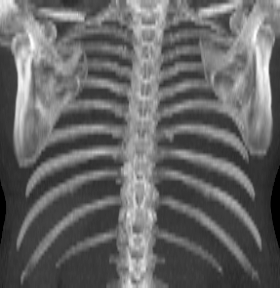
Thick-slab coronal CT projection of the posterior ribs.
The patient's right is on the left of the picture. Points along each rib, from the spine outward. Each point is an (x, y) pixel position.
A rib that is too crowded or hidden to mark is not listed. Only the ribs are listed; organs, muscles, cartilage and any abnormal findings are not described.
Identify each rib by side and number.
Right 1st rib: (119, 9)
Right 2nd rib: (119, 18) (77, 26)
Right 3rd rib: (119, 34) (98, 28) (77, 35)
Right 4th rib: (118, 51) (98, 47)
Right 5th rib: (117, 69) (97, 64)
Right 6th rib: (115, 87) (95, 83)
Right 7th rib: (114, 106) (92, 105) (72, 106)
Right 8th rib: (112, 129) (91, 129) (70, 133)
Right 9th rib: (110, 152) (89, 153) (68, 159)
Right 10th rib: (109, 172) (88, 177) (67, 187)
Right 11th rib: (108, 200) (87, 208) (66, 221)
Right 12th rib: (107, 235) (86, 243) (65, 255)
Left 1st rib: (177, 9)
Left 2nd rib: (177, 20) (219, 29)
Left 3rd rib: (177, 37) (198, 33) (218, 38)
Left 4th rib: (177, 51) (198, 50)
Left 5th rib: (176, 69) (197, 68)
Left 6th rib: (174, 89) (195, 85)
Left 7th rib: (172, 108) (193, 106) (214, 106)
Left 8th rib: (170, 131) (191, 129) (211, 133)
Left 9th rib: (168, 154) (189, 156) (209, 162)
Left 10th rib: (167, 172) (188, 181) (209, 191)
Left 11th rib: (167, 200) (187, 210) (207, 222)
Left 12th rib: (165, 235) (186, 243) (207, 256)